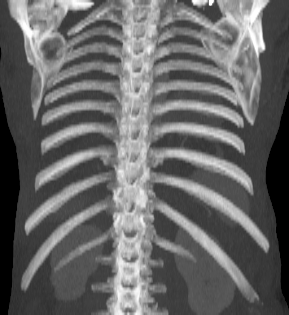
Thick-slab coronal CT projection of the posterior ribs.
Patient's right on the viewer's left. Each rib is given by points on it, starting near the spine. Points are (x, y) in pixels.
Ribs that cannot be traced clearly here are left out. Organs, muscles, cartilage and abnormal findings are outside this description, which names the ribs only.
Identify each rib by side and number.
Right 1st rib: (115, 6) (93, 12)
Right 2nd rib: (112, 17) (90, 21) (69, 32)
Right 3rd rib: (111, 32) (90, 33)
Right 4th rib: (110, 49) (89, 49) (68, 59)
Right 5th rib: (108, 66) (88, 66) (67, 74)
Right 6th rib: (107, 85) (87, 84) (65, 91)
Right 7th rib: (106, 106) (86, 104) (65, 111)
Right 8th rib: (106, 129) (85, 128) (64, 135)
Right 9th rib: (105, 154) (84, 155) (62, 166)
Right 10th rib: (104, 176) (83, 185) (62, 197)
Right 11th rib: (103, 204) (82, 216) (61, 232)
Right 12th rib: (103, 238) (82, 249) (60, 264)
Left 1st rib: (173, 7)
Left 2nd rib: (171, 17)
Left 3rd rib: (169, 33) (190, 32)
Left 4th rib: (168, 49) (189, 49) (208, 57)
Left 5th rib: (167, 65) (188, 64) (208, 69)
Left 6th rib: (166, 86) (187, 84) (207, 88)
Left 7th rib: (165, 106) (186, 104) (206, 109)
Left 8th rib: (164, 128) (185, 128) (206, 132)
Left 9th rib: (163, 154) (184, 154) (204, 161)
Left 10th rib: (162, 177) (183, 183) (203, 193)
Left 11th rib: (162, 206) (182, 221) (203, 239)
Left 12th rib: (161, 242) (181, 251)